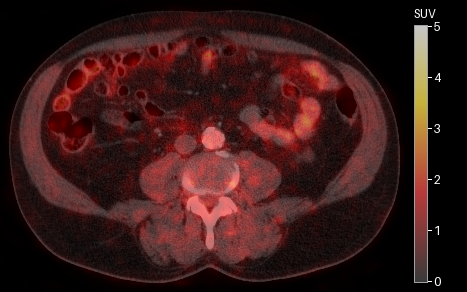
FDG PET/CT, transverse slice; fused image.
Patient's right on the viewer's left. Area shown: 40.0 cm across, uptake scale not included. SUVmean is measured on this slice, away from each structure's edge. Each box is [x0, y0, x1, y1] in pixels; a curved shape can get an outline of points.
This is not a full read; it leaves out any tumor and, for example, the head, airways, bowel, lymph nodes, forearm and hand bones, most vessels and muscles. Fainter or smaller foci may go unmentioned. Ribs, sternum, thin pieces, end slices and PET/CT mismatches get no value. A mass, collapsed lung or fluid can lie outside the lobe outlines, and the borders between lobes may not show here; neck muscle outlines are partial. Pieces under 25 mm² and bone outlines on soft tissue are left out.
Abdominal level.
Anatomy and uptake:
Aorta: [201, 126, 223, 147]; SUVmean about 1.7
Inferior vena cava: [175, 134, 196, 153]; SUVmean about 1.0
Left deep back muscles: [217, 210, 276, 259]; SUVmean about 1.0
Right deep back muscles: [143, 211, 202, 261]; SUVmean about 0.8
Left psoas: [240, 153, 277, 199]; SUVmean about 1.1
Right psoas: [141, 154, 182, 199]; SUVmean about 1.1
Vertebrae (parts of two levels): [229, 177, 237, 189] and [184, 180, 189, 189] and [186, 196, 197, 209] and [220, 197, 237, 210] and outline 195,202 199,202 207,214 211,214 220,203 231,210 218,216 212,223 211,247 206,244 207,227 203,217 192,212